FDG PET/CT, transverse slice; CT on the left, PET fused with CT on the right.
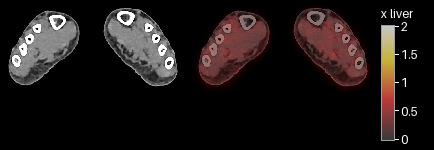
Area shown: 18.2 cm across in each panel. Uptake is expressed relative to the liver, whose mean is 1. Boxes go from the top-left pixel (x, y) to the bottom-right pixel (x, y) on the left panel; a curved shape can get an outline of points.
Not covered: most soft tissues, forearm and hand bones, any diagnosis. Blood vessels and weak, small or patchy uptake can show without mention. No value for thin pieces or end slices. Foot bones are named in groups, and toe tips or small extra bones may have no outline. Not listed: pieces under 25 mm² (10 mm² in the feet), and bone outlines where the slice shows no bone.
The slice passes through the ankles or feet.
[{"structure": "left metatarsal bones", "location": "outline (146, 23) (153, 25) (154, 33) (159, 35) (160, 42) (166, 48) (166, 56) (173, 58) (173, 67) (169, 70) (166, 68) (166, 58) (161, 56) (158, 51) (158, 45) (152, 39) (152, 34) (144, 28) and (117, 11) to (134, 25)"}, {"structure": "right metatarsal bones", "location": "outline (37, 23) (40, 25) (40, 30) (34, 34) (31, 44) (28, 45) (27, 53) (21, 58) (19, 67) (14, 67) (12, 57) (18, 53) (18, 48) (25, 40) (26, 35) (31, 33) (32, 26) and (49, 15) to (65, 30)"}]